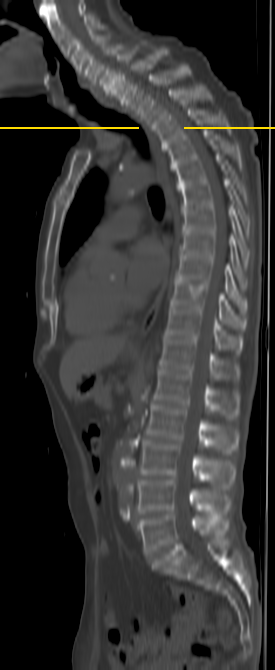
Sagittal CT along the spine; the yellow line, broken over the vertebra, marks the level of the next picture.
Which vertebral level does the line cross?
The slice is at T3.
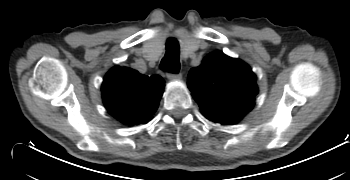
CT, axial slice, soft-tissue window.
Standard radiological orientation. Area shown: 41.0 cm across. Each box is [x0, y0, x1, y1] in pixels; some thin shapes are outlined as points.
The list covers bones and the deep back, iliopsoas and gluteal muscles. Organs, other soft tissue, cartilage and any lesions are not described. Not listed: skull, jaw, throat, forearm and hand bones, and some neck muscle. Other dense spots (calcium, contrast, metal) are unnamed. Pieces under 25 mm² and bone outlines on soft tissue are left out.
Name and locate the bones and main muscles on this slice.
Part of T2: [168, 82, 181, 86]. T3 vertebra at [164, 86, 191, 109] and [177, 132, 181, 148] and [167, 120, 173, 123]. Part of T4: [183, 114, 206, 135] and [149, 124, 163, 135] and [163, 115, 171, 121]. Left 1st rib: [223, 47, 237, 57]. Left 2nd rib at [253, 68, 261, 78]. Left 3rd rib at [257, 95, 263, 106]. Left 4th rib: outline 196,113 214,124 222,126 241,125 245,126 246,129 239,132 227,132 212,127 208,128. Right 1st rib: [113, 56, 126, 63]. Right 2nd rib at [95, 77, 101, 87]. Right 3rd rib at [98, 106, 105, 116]. Right 4th rib: outline 159,114 161,114 160,118 149,131 144,129 128,135 118,132 121,129 145,125. Left clavicle: [198, 28, 228, 44]. The right clavicle is at [120, 30, 154, 48]. Left humerus: [288, 62, 321, 99]. The right humerus is at [29, 55, 68, 100]. Left scapula at outline 286,84 305,99 302,104 294,105 290,111 292,123 284,135 287,142 269,146 274,139 274,130 261,135 259,140 227,144 233,135 241,135 273,115. Right scapula at outline 69,84 73,87 84,116 91,123 106,135 129,138 133,145 120,141 107,142 89,133 88,136 96,148 79,147 77,143 81,138 67,122 67,109 63,105 51,103. Left deep back muscles at [182, 128, 202, 144]. Right deep back muscles: [152, 127, 173, 146].